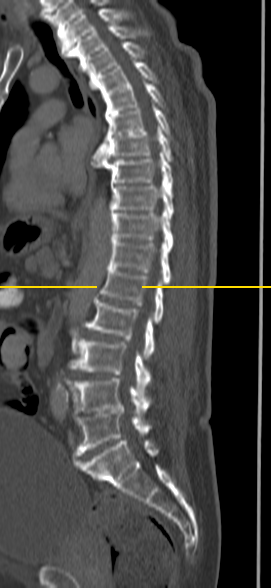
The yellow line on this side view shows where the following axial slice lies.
The line runs through the body of L1.
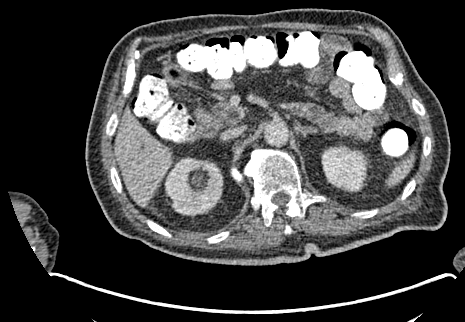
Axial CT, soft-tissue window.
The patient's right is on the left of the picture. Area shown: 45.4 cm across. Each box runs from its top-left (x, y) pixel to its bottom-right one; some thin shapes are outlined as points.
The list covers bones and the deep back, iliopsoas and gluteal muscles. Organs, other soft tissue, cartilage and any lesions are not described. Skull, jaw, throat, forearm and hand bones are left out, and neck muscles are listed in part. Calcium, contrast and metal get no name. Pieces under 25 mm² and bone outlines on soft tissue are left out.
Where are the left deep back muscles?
At (295, 206) to (351, 234).
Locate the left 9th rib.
At (413, 100) to (423, 113).
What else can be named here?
Left 10th rib: (424, 137) to (429, 154)
Right 12th rib: (207, 232) to (228, 242)
Part of T12: (287, 209) to (295, 216)
Right deep back muscles: (232, 218) to (283, 245)
Right 10th rib: (112, 167) to (120, 191)
L1 vertebra: (246, 149) to (320, 225)
Left 12th rib: (355, 211) to (377, 217)
Left 11th rib: (403, 180) to (414, 199)
Right 11th rib: (147, 220) to (169, 236)
Left 8th rib: (390, 74) to (402, 82)
Right 8th rib: (125, 70) to (132, 91)
Right 9th rib: (107, 114) to (117, 134)